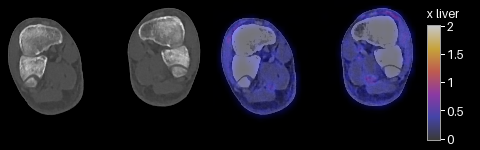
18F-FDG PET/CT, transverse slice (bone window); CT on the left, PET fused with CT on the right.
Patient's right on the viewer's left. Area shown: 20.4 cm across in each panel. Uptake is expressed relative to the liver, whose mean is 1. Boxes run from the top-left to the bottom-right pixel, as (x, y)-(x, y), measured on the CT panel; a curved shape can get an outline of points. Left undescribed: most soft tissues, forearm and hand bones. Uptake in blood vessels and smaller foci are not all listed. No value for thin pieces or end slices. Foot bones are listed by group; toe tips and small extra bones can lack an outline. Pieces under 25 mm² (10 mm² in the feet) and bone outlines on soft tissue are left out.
Ankle or foot level.
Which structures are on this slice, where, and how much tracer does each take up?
Anatomy and uptake:
- Left tarsal bones: (140, 15)-(189, 77); mean uptake 0.1 times the liver's
- Right tarsal bones: (18, 24)-(62, 86); mean uptake 0.1 times the liver's